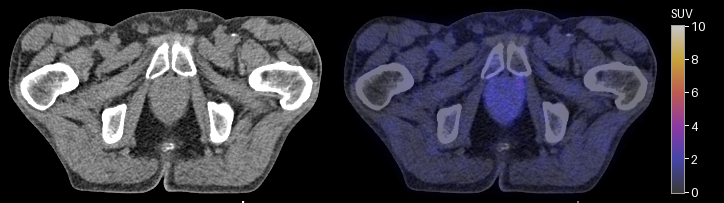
PET/CT with FDG, axial slice; left: CT; right: fused PET/CT.
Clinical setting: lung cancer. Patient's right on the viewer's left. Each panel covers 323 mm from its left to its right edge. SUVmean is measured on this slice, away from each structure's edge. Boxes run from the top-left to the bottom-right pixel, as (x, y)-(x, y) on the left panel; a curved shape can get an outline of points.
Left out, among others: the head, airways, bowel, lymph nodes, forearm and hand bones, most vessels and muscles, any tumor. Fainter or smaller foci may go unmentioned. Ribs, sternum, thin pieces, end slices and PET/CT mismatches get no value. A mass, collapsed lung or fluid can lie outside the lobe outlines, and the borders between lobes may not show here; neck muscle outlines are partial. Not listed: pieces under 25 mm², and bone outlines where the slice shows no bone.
Pelvic level.
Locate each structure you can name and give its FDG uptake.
Left femoral vein: (220, 36)-(225, 43). Left gluteus maximus (177, 111)-(288, 183): mean SUV 0.7. The right gluteus maximus is at (43, 114)-(153, 181), mean SUV 0.6. Left iliopsoas muscle (240, 42)-(267, 63): mean SUV 0.7. Right iliopsoas muscle (68, 48)-(91, 67): mean SUV 0.8. Left ischium, (208, 102)-(233, 143), mean SUV 0.6. Left body of the pubic bone, (172, 39)-(194, 76), mean SUV 0.6. Right ischium (101, 104)-(125, 143): mean SUV 0.7. Right body of the pubic bone (146, 42)-(168, 78): mean SUV 1.1. The left femur is at (249, 61)-(312, 110), mean SUV 0.4. Right femur (21, 63)-(78, 109): mean SUV 0.3.